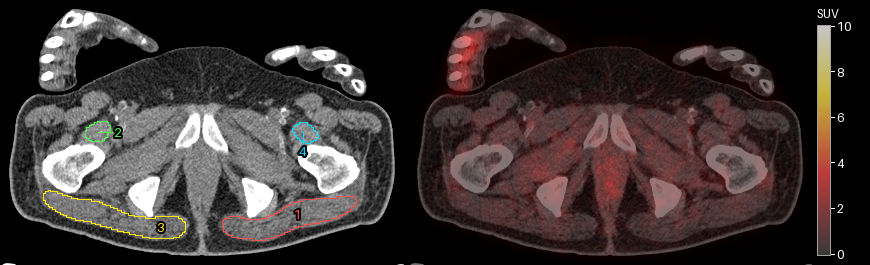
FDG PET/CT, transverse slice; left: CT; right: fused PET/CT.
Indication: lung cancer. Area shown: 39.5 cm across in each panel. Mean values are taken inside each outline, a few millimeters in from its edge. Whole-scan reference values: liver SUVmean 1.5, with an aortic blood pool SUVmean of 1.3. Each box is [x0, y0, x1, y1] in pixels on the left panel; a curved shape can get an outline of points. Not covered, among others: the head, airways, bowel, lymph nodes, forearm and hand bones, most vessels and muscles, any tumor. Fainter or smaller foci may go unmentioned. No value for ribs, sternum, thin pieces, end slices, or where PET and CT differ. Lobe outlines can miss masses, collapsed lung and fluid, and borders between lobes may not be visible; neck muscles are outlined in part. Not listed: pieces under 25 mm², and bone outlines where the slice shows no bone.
Pelvis.
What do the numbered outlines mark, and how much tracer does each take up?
1: left gluteus maximus, SUVmean 0.7
2: right iliopsoas, SUVmean 0.9
3: right gluteus maximus, SUVmean 0.8
4: left iliopsoas, SUVmean 0.8
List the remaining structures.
Left ischium: [242, 178, 273, 217]; SUVmean 1.1
Left pubic bone: [203, 113, 227, 155]; SUVmean 1.2
Right ischium: [129, 178, 159, 215]; SUVmean 1.2
Right pubic body: [175, 113, 199, 149]; SUVmean 1.1
Left femur: [297, 144, 359, 193]; SUVmean 0.5
Right femur: [42, 144, 105, 192]; SUVmean 0.5